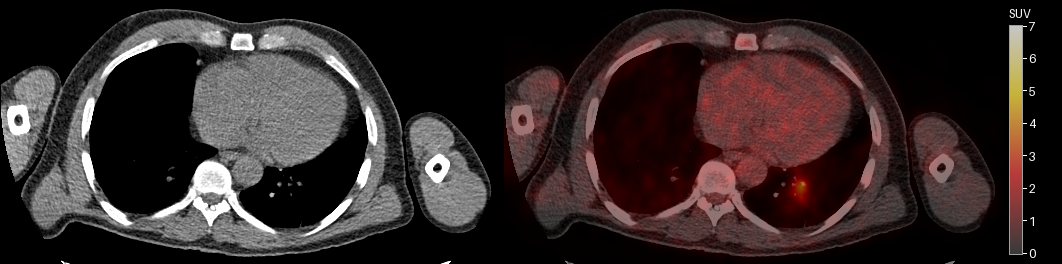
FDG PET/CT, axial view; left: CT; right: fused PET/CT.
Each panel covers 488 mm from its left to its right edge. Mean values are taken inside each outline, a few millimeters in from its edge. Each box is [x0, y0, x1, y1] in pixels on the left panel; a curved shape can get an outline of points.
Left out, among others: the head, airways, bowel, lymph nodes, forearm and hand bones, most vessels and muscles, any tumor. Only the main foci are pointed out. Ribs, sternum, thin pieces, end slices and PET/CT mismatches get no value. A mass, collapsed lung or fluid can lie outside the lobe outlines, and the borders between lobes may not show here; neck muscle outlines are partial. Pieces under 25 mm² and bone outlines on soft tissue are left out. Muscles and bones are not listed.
Chest.
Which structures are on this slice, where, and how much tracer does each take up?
Outlined structures:
Left lower lobe: [240, 155, 357, 227]; SUVmean about 0.5
Right lower lobe: [91, 92, 216, 213]; SUVmean about 0.6
Right middle lobe: [100, 44, 197, 113]; SUVmean about 0.4
Left upper lobe: [323, 117, 367, 170]; SUVmean about 0.3
Myocardium: outline 320,75 336,84 344,94 345,114 336,137 322,153 303,162 284,165 271,159 269,152 293,155 311,148 331,125 337,111 337,98 327,87 311,85 295,91 264,114 256,125 252,122 252,112 264,98 286,84; SUVmean about 1.1
Left atrium: [244, 129, 267, 151]
Right atrium: [194, 72, 250, 140]; SUVmean about 1.2
Left ventricle: [257, 86, 336, 154]; SUVmean about 1.3
Right ventricle: [218, 55, 319, 111]; SUVmean about 1.2
Aorta: [232, 157, 262, 187]; SUVmean about 1.3
Inferior vena cava: [201, 132, 234, 145]
Focal uptake in the left lung field, in or next to the left lower lobe, at [290, 179, 302, 199]: peak SUV 4.1 in this picture.